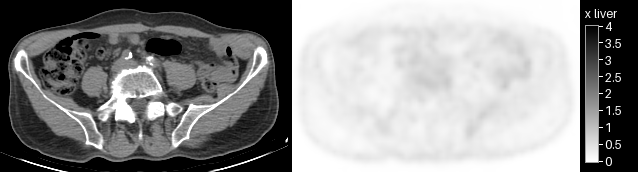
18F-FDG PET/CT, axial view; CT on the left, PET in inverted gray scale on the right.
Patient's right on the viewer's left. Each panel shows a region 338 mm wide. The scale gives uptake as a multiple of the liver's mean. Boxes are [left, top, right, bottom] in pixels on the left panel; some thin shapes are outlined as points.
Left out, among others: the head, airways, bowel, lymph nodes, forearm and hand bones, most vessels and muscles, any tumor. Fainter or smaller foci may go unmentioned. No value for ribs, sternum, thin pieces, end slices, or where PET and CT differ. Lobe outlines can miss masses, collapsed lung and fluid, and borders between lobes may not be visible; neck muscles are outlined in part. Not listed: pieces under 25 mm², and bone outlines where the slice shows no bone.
The slice passes through the pelvis.
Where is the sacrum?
At [166, 103, 181, 115] and [160, 105, 164, 110].
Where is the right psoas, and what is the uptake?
At [82, 68, 105, 95]; mean uptake 0.2 times the liver's.
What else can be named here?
Right deep back muscles: [104, 122, 135, 154]; mean uptake 0.2 times the liver's
Left iliac artery: [144, 56, 159, 66]
Right ilium: outline 21,50 26,54 30,75 48,96 68,110 90,115 101,135 101,148 86,143 86,135 81,125 46,99 16,68 14,60; mean uptake 0.4 times the liver's
Right gluteus medius: outline 22,79 46,102 73,121 81,129 82,137 77,139 56,132 34,108 23,87; mean uptake 0.3 times the liver's
Left iliacus: outline 233,84 237,85 216,100 205,103 194,103 191,100 197,96 212,95 221,85
Left deep back muscles: [145, 121, 169, 153]; mean uptake 0.3 times the liver's
Right common iliac artery: [122, 50, 131, 59]
Left psoas: [164, 63, 193, 89]; mean uptake 0.3 times the liver's
Left ilium: outline 259,47 264,50 266,57 266,62 259,71 237,92 201,115 192,125 188,137 173,146 172,133 189,106 211,105 233,92 249,74 255,50; mean uptake 0.5 times the liver's
Vertebra: [98, 69, 161, 112] and [121, 107, 133, 122] and [148, 107, 161, 119]; mean uptake 0.6 times the liver's
Right common iliac vein: [112, 59, 123, 71]
Right iliacus: outline 46,91 74,102 79,108 75,109 59,103 51,98
Left common iliac vein: [124, 61, 136, 67]
Left gluteus medius: outline 261,72 264,77 257,95 232,123 208,135 194,133 200,120 236,96; mean uptake 0.3 times the liver's